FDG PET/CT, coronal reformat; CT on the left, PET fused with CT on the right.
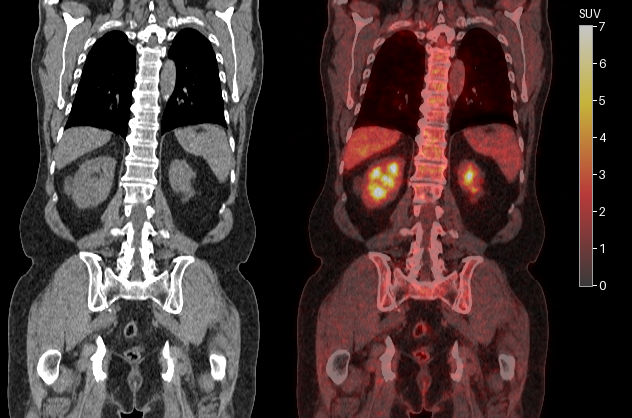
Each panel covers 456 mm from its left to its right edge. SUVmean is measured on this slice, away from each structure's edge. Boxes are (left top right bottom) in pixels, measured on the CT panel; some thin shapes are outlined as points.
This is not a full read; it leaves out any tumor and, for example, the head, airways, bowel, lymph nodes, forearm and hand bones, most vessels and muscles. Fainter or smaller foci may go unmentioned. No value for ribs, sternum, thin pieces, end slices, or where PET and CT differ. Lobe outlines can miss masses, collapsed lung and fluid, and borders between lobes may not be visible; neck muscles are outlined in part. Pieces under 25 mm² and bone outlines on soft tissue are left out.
The plane lies in the back part of the trunk.
[{"structure": "left kidney", "location": "(168 159 194 200)", "uptake": "SUVmean about 3.2"}, {"structure": "right kidney", "location": "(72 156 114 207)", "uptake": "SUVmean about 3.7"}, {"structure": "liver", "location": "(56 127 110 168)", "uptake": "SUVmean about 2.6"}, {"structure": "left lower lobe", "location": "(162 36 225 134)", "uptake": "SUVmean about 0.6"}, {"structure": "right lower lobe", "location": "(66 49 134 136)", "uptake": "SUVmean about 0.6"}, {"structure": "left upper lobe", "location": "outline 187,28 194,30 204,37 208,41 211,50 204,44 195,42 188,36 178,35 181,30 186,30"}, {"structure": "right upper lobe", "location": "(84 32 133 65)", "uptake": "SUVmean about 0.6"}, {"structure": "spleen", "location": "(174 126 231 181)", "uptake": "SUVmean about 1.8"}, {"structure": "aorta", "location": "(160 60 175 98)", "uptake": "SUVmean about 1.4"}, {"structure": "left deep back muscles", "location": "(155 0 173 25) and (160 249 169 256)", "uptake": "SUVmean about 1.0"}, {"structure": "right deep back muscles", "location": "(127 0 147 29)", "uptake": "SUVmean about 0.9"}, {"structure": "left gluteus maximus", "location": "(216 321 238 359) and (198 399 215 417)", "uptake": "SUVmean about 0.7"}, {"structure": "right gluteus maximus", "location": "(47 397 67 417) and (30 302 39 342)", "uptake": "SUVmean about 0.8"}, {"structure": "left gluteus medius", "location": "(183 261 229 346)", "uptake": "SUVmean about 0.8"}, {"structure": "right gluteus medius", "location": "(37 255 86 348)", "uptake": "SUVmean about 0.8"}, {"structure": "left psoas", "location": "(156 191 167 216)"}, {"structure": "right psoas", "location": "(103 186 120 228)", "uptake": "SUVmean about 0.9"}, {"structure": "left ilium", "location": "(165 255 192 312)", "uptake": "SUVmean about 1.9"}, {"structure": "left hip bone", "location": "(162 341 173 381)", "uptake": "SUVmean about 1.3"}, {"structure": "right ilium", "location": "(79 251 104 310)", "uptake": "SUVmean about 1.7"}, {"structure": "right hip bone", "location": "(90 337 105 381)", "uptake": "SUVmean about 0.9"}, {"structure": "sacrum", "location": "(101 268 169 308)", "uptake": "SUVmean about 1.6"}, {"structure": "left femur", "location": "(210 354 224 380)", "uptake": "SUVmean about 0.5"}, {"structure": "right femur", "location": "(37 351 59 383)", "uptake": "SUVmean about 0.5"}, {"structure": "left scapula", "location": "outline 230,6 232,7 232,14 230,15 229,23 235,54 236,102 234,102 232,96 234,56 231,36 226,22 215,14 215,11 224,11", "uptake": "SUVmean about 1.3"}, {"structure": "right scapula", "location": "outline 65,11 74,19 83,17 83,20 71,28 66,39 64,68 60,81 63,104 59,108 57,104 59,79 63,65 63,45 67,33 67,24 63,16 and (45 0 58 5)", "uptake": "SUVmean about 1.2"}, {"structure": "vertebrae (parts of 17 levels)", "location": "(150 2 152 10) and (148 15 154 21) and (167 17 175 27) and (131 21 134 27) and (142 24 164 33) and (137 34 149 40) and (157 34 164 42) and (139 49 161 65) and (136 64 160 80) and (132 79 158 95) and (131 94 158 110) and (129 109 159 125) and (126 122 157 143) and (126 141 157 160) and (121 161 157 183) and (123 184 153 201) and (125 206 130 215) and (146 206 154 216) and (142 221 156 248) and (111 223 133 243) and (160 231 168 237) and (139 240 152 265) and (118 242 133 263) and (117 259 130 273) and (142 259 156 275)", "uptake": "SUVmean about 2.6"}, {"structure": "right ribs", "location": "(99 22 118 31) and (126 32 134 38) and (84 37 94 50) and (137 43 141 53) and (78 54 84 63) and (74 69 80 78) and (70 84 76 95) and (66 105 70 115) and (57 127 62 141) and (51 161 53 173) and (54 193 56 200)"}, {"structure": "left ribs", "location": "(176 17 201 23) and (167 32 174 38) and (209 36 217 46) and (162 47 165 55) and (216 54 222 63) and (219 71 224 81) and (222 90 226 100) and (225 111 227 123) and (229 137 233 151) and (231 171 233 181) and (220 204 224 211)"}]
Increased uptake in or close to the left kidney lies at (175 171 183 183); peak over SUV 7, where the scale ends. Increased uptake in or close to the right kidney lies at (79 163 108 200); peak over SUV 7, where the scale ends.